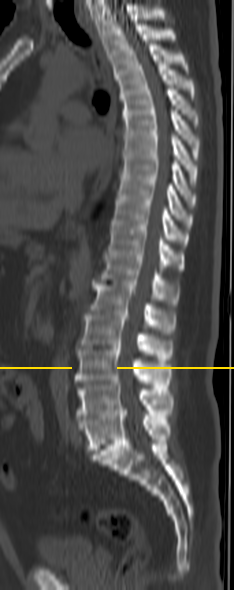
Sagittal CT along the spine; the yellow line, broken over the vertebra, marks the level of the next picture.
Level: L3.
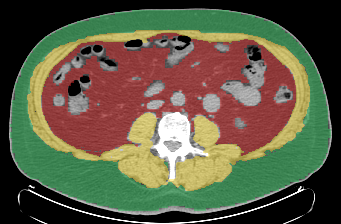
Axial CT, soft-tissue window, with three tissues tinted.
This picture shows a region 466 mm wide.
Tissue areas on this L3 slice:
Red: visceral fat, 309 cm²
Yellow: skeletal muscle, 194 cm²
Green: subcutaneous fat, 352 cm²